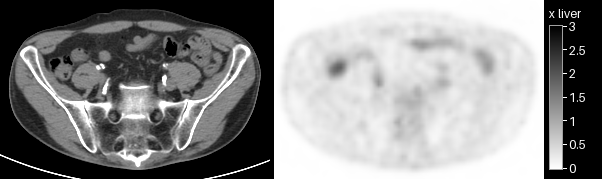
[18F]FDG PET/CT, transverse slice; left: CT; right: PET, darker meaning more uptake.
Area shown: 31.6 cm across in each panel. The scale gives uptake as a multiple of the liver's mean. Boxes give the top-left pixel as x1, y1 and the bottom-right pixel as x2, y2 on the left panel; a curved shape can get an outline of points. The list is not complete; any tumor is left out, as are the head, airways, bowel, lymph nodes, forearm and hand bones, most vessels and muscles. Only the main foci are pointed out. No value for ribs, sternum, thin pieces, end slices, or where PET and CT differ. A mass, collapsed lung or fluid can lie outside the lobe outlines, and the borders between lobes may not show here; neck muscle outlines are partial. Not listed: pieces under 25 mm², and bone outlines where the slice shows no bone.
Pelvis.
Left iliac artery at x1=164 y1=64 x2=168 y2=68. The right iliac artery is at x1=97 y1=64 x2=104 y2=69. The left iliac vein is at x1=164 y1=79 x2=174 y2=90. Right iliac vein: x1=98 y1=73 x2=104 y2=83. Left deep back muscles: x1=151 y1=155 x2=159 y2=160. Right deep back muscles: x1=106 y1=153 x2=130 y2=164. The left gluteus maximus is at outline 218,127 221,127 221,131 211,144 189,156 183,156 186,151. Right gluteus maximus at outline 48,128 83,149 93,158 93,161 75,156 50,135. Left gluteus medius, outline 248,66 253,73 249,86 209,132 196,139 197,125 207,109, mean uptake 0.3 times the liver's. Right gluteus medius outline 19,69 29,75 67,118 73,128 72,137 60,133 27,99 17,80: mean uptake 0.3 times the liver's. Left psoas, x1=169 y1=63 x2=198 y2=89, mean uptake 0.4 times the liver's. Left iliacus: outline 228,65 225,77 214,89 201,97 193,96 209,79. The right psoas is at x1=72 y1=64 x2=99 y2=88, mean uptake 0.3 times the liver's. Right iliacus: outline 44,68 60,84 77,92 80,97 68,99 60,95 46,78. Left ilium outline 236,45 247,47 249,55 235,78 203,109 188,144 178,149 175,134 187,102 204,99 218,87 231,67: mean uptake 0.2 times the liver's. Right ilium outline 27,46 35,48 45,79 61,97 69,101 84,102 83,107 94,136 95,151 88,150 82,144 67,112 36,79 22,59 20,53: mean uptake 0.3 times the liver's. The sacrum is at x1=85 y1=86 x2=186 y2=166, mean uptake 0.4 times the liver's.